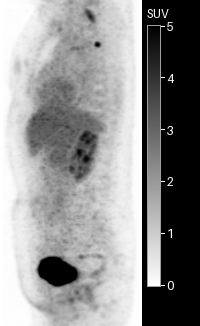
MIP of an FDG PET scan, seen from the left side, shoulders to thighs, in inverted gray scale.
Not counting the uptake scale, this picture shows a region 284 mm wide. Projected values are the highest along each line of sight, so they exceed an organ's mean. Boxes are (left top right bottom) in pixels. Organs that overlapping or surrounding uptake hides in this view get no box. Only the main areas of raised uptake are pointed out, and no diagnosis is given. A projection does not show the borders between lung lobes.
| Structure | Location | Uptake |
|---|---|---|
| heart | (31 64 83 114) | SUV up to 3.3 here |
| liver | (22 93 105 180) | around SUV 2.9 as projected |
| bladder | (36 256 79 287) | peak above the display maximum of SUV 5 |
| kidney region | (63 124 101 185) | peak above the display maximum of SUV 5 |
There is a focus of increased uptake at the level of the chest (peak above the display maximum of SUV 5), at (93 41 100 47).